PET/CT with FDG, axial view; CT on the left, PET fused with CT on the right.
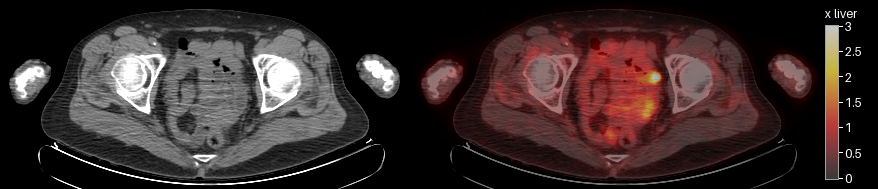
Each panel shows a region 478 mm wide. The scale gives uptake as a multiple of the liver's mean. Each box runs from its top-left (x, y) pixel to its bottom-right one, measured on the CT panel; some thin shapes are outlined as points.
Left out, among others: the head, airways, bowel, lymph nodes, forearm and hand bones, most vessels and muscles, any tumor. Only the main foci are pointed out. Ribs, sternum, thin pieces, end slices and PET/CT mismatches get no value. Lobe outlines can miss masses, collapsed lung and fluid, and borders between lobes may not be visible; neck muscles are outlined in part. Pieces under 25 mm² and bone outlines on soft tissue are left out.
Pelvic level.
Structures:
- Left external iliac or femoral artery: (259, 39) to (266, 45)
- Right external iliac or femoral artery: (149, 38) to (156, 44)
- Left external iliac or femoral vein: (254, 43) to (263, 53)
- Right external iliac or femoral vein: (155, 43) to (161, 51)
- Left gluteus maximus: outline (332, 106) (336, 106) (342, 113) (341, 123) (336, 128) (314, 136) (275, 144) (246, 160) (231, 163) (224, 161) (238, 144) (266, 124) (282, 119) (314, 117); mean uptake 0.2 times the liver's
- Right gluteus maximus: outline (80, 102) (93, 109) (141, 124) (175, 148) (182, 155) (183, 163) (175, 163) (119, 138) (82, 127) (72, 115) (74, 107); mean uptake 0.3 times the liver's
- Left gluteus medius: (304, 79) to (326, 114)
- Right gluteus medius: (80, 63) to (99, 103); mean uptake 0.5 times the liver's
- Left gluteus minimus: (298, 74) to (315, 102)
- Right gluteus minimus: outline (98, 68) (98, 76) (101, 84) (109, 93) (116, 96) (118, 101) (111, 100) (96, 91) (93, 81)
- Left iliopsoas: (263, 35) to (298, 54); mean uptake 0.3 times the liver's
- Right iliopsoas: (120, 34) to (151, 52); mean uptake 0.4 times the liver's
- Left hip bone around the acetabulum: (254, 54) to (295, 112); mean uptake 0.3 times the liver's
- Right hip bone around the acetabulum: (121, 54) to (164, 113); mean uptake 0.5 times the liver's
- Coccyx or lowest sacrum: (194, 155) to (215, 164)
- Left femur: (267, 60) to (300, 95); mean uptake 0.1 times the liver's
- Right femur: (111, 54) to (146, 92); mean uptake 0.3 times the liver's
There is increased uptake at (238, 72) to (248, 82) (peak over 3 x liver, where the scale ends).